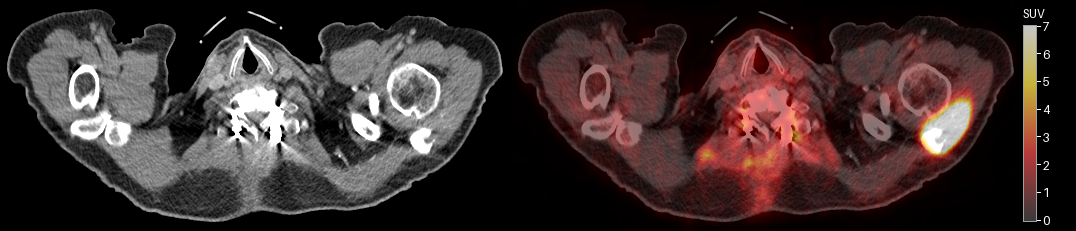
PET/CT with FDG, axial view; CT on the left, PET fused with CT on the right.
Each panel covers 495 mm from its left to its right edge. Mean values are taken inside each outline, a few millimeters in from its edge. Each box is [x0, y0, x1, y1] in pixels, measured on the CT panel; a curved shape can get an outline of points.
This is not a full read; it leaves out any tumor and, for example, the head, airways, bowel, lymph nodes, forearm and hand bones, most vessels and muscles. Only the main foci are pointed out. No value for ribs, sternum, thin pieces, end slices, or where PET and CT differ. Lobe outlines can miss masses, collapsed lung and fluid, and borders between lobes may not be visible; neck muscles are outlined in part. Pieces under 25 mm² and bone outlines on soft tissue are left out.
The slice passes through the lower neck.
| Structure | Location | Uptake |
|---|---|---|
| left deep back muscles (part) | [266, 142, 295, 163] | SUVmean about 1.7 |
| right deep back muscles (part) | [216, 142, 249, 168] | SUVmean about 2.2 |
| left clavicle | [352, 114, 382, 140] | SUVmean about 0.5 |
| right clavicle | [105, 120, 129, 144] | SUVmean about 1.3 |
| left humerus | [387, 63, 439, 119] | SUVmean about 0.9 |
| right humerus | [69, 63, 98, 109] | SUVmean about 1.0 |
| left scapula | [410, 125, 431, 152] and [370, 94, 378, 114] | - |
| right scapula | [71, 108, 110, 138] | SUVmean about 1.0 |
| vertebrae (parts of three levels) | [233, 87, 275, 100] and outline 272,93 275,93 272,103 276,107 286,102 295,104 297,109 284,111 280,116 282,123 269,125 265,131 259,124 270,110 246,109 243,114 249,125 262,133 260,141 242,123 233,126 232,113 226,111 226,107 240,109 238,101 254,101 and [286, 118, 298, 132] and [218, 129, 222, 135] | SUVmean about 2.1 |
A focus of increased uptake lies in the left arm or shoulder, at [408, 98, 460, 154]; peak over SUV 7, where the scale ends. A focus of increased uptake lies in the lower neck, far right of the midline, at [191, 150, 201, 158]; peak SUV 4.2 in this picture.